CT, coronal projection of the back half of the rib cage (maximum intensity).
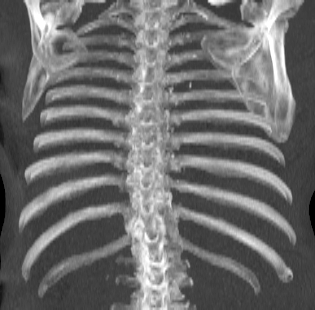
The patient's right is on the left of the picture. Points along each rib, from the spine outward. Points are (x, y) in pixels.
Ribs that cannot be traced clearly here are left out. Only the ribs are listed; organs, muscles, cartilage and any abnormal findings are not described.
Right 1st rib: (124, 9)
Right 2nd rib: (123, 23) (81, 30)
Right 3rd rib: (123, 41) (102, 39) (82, 39)
Right 4th rib: (122, 56) (101, 54)
Right 5th rib: (121, 75) (100, 71) (79, 73)
Right 6th rib: (119, 94) (98, 93) (77, 92)
Right 7th rib: (118, 114) (97, 110) (76, 112)
Right 8th rib: (117, 137) (97, 134) (76, 134)
Right 9th rib: (117, 158) (97, 156) (76, 160)
Right 10th rib: (117, 179) (97, 180) (76, 186)
Right 11th rib: (119, 207) (99, 210) (79, 215)
Right 12th rib: (125, 239) (106, 250) (87, 258)
Left 1st rib: (182, 8) (203, 10)
Left 2nd rib: (181, 20) (202, 19) (223, 22)
Left 3rd rib: (181, 39) (202, 34)
Left 4th rib: (180, 56) (201, 54)
Left 5th rib: (179, 76) (200, 74) (220, 77)
Left 6th rib: (177, 98) (198, 94) (219, 95)
Left 7th rib: (176, 117) (197, 115) (218, 117)
Left 8th rib: (176, 140) (197, 138) (217, 139)
Left 9th rib: (176, 161) (197, 161) (217, 166)
Left 10th rib: (176, 184) (197, 189) (218, 195)
Left 11th rib: (178, 209) (200, 218) (222, 225)
Left 12th rib: (184, 243) (207, 255) (229, 263)